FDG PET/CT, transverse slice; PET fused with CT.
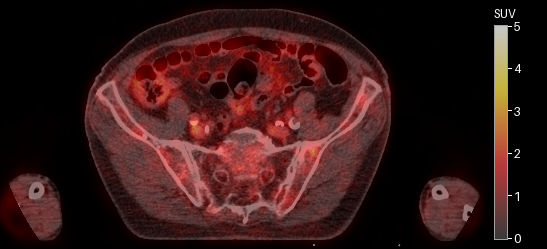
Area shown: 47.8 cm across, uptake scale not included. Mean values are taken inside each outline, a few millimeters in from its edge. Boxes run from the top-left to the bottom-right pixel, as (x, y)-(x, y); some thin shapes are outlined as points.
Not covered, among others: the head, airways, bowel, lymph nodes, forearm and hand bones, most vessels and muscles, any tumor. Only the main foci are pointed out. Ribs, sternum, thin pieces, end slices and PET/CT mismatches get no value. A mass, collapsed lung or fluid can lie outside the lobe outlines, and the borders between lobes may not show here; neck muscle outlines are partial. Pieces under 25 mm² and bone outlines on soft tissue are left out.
Pelvis.
Anatomy and uptake:
- Left iliac artery: (288, 118)-(299, 128)
- Right iliac artery: (189, 113)-(198, 125)
- Left iliac vein: (268, 126)-(288, 137)
- Right iliac vein: (192, 124)-(202, 135)
- Left deep back muscles: (254, 212)-(270, 222)
- Right deep back muscles: (214, 209)-(236, 222)
- Left gluteus maximus: outline (351, 167) (355, 167) (355, 174) (335, 205) (316, 219) (291, 222) (292, 213) (314, 190) (335, 180); SUVmean 0.5
- Right gluteus maximus: outline (114, 159) (121, 161) (149, 186) (188, 201) (198, 210) (201, 222) (180, 222) (143, 208) (123, 183); SUVmean 0.6
- Left gluteus medius: outline (376, 107) (382, 110) (378, 134) (328, 179) (311, 185) (312, 176) (326, 153) (361, 129); SUVmean 0.6
- Right gluteus medius: outline (97, 119) (127, 139) (135, 149) (161, 164) (170, 176) (170, 182) (165, 185) (152, 182) (118, 160) (100, 138) (95, 126); SUVmean 0.7
- Left gluteus minimus: (331, 127)-(356, 146)
- Right gluteus minimus: outline (102, 106) (108, 110) (115, 123) (144, 143) (150, 151) (138, 148) (127, 138) (118, 134) (103, 115)
- Left iliopsoas: (294, 87)-(356, 138); SUVmean 0.8
- Right iliopsoas: (125, 98)-(188, 137); SUVmean 0.6
- Left ilium: outline (363, 76) (373, 79) (381, 87) (378, 94) (371, 99) (359, 122) (322, 150) (316, 168) (293, 208) (279, 215) (277, 206) (285, 195) (300, 144) (324, 138) (348, 117); SUVmean 1.3
- Right ilium: outline (108, 81) (114, 81) (122, 102) (140, 126) (158, 138) (178, 139) (184, 144) (191, 166) (198, 175) (199, 205) (192, 202) (175, 182) (158, 153) (148, 143) (126, 131) (98, 97) (97, 90); SUVmean 1.1
- Sacrum: (186, 127)-(299, 222); SUVmean 1.1